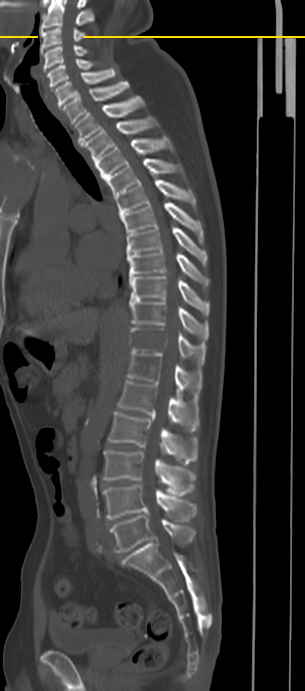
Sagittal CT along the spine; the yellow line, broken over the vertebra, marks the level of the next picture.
The slice is at C3.
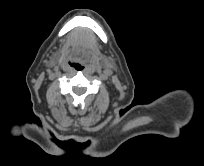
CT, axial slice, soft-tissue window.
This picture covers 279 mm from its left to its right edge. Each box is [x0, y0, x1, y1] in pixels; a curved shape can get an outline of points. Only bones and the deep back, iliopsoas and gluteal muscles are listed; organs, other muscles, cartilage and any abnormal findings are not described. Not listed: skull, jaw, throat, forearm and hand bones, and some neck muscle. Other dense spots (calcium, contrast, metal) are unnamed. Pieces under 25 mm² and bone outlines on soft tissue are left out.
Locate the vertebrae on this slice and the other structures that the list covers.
C3 vertebra: outline 78,72 81,72 88,81 99,81 97,91 90,92 83,98 82,108 80,103 74,105 74,97 69,92 61,92 59,80 63,76 71,79.